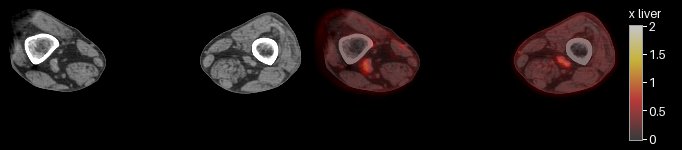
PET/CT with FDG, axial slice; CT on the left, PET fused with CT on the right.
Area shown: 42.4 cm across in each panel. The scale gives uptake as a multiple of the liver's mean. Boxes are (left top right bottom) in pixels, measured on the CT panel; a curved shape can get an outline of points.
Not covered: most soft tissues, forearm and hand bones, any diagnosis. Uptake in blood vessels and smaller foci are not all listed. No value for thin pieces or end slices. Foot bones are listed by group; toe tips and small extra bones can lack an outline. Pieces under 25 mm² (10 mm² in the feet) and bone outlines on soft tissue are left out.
The slice passes through the thighs.
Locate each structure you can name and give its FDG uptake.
Anatomy and uptake:
Left femur: (252 38 277 64); mean uptake 0.1 times the liver's
Right femur: (25 33 58 63); mean uptake 0.1 times the liver's